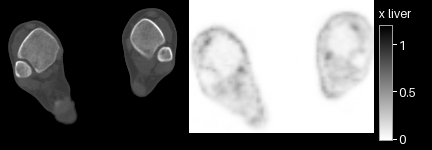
PET/CT with FDG, axial slice (bone window); CT on the left, PET in inverted gray scale on the right.
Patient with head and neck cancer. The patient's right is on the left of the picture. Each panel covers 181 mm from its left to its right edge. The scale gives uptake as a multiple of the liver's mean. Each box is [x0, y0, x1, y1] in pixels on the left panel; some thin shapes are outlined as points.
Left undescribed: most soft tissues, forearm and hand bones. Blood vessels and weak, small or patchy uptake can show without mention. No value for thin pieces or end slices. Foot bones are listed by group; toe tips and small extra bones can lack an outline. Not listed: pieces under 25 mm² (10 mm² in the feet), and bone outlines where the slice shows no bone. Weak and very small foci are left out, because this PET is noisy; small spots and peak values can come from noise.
Lower legs.
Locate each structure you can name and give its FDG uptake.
Anatomy and uptake:
- Left fibula: [156, 45, 172, 62]; mean uptake 0.1 times the liver's
- Right fibula: [14, 60, 32, 78]; mean uptake 0.2 times the liver's
- Left tibia: [129, 18, 165, 59]; mean uptake 0.1 times the liver's
- Right tibia: [17, 28, 58, 72]; mean uptake 0.1 times the liver's
- Right tarsal bones: [56, 101, 62, 107]